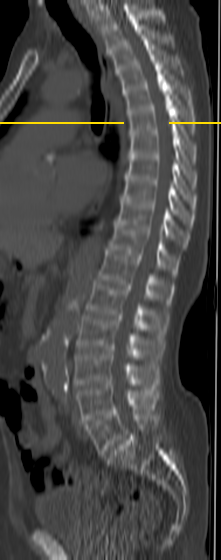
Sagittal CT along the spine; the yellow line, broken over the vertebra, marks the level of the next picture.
The slice is at T6.
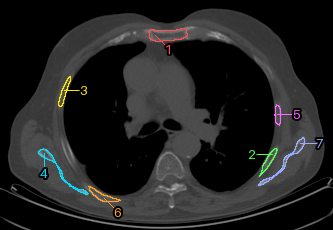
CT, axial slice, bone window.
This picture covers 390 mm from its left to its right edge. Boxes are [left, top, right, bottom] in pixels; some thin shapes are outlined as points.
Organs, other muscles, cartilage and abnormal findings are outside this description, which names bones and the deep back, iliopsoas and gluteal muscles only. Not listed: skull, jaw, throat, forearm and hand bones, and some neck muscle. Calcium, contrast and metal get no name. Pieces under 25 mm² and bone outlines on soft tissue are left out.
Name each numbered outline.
1: sternum
2: left 6th rib
3: right 4th rib
4: right scapula
5: left 5th rib
6: right 6th rib
7: left scapula
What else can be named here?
Part of T5: [169, 197, 173, 207]
T6 vertebra: [156, 152, 183, 180] and [151, 183, 186, 196]
Left 4th rib: [255, 57, 272, 79]
Right 5th rib: [61, 139, 74, 167]
Left deep back muscles: [175, 193, 204, 206]
Right deep back muscles: [138, 194, 167, 208]